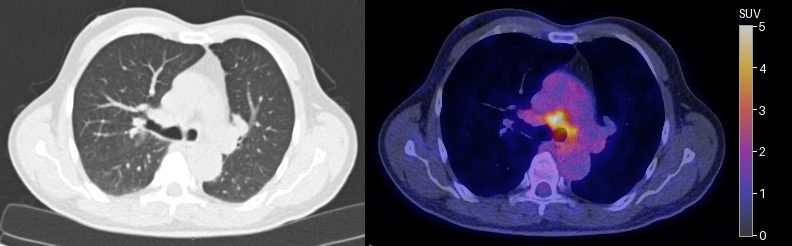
FDG PET/CT, axial view (lung window); CT on the left, PET fused with CT on the right.
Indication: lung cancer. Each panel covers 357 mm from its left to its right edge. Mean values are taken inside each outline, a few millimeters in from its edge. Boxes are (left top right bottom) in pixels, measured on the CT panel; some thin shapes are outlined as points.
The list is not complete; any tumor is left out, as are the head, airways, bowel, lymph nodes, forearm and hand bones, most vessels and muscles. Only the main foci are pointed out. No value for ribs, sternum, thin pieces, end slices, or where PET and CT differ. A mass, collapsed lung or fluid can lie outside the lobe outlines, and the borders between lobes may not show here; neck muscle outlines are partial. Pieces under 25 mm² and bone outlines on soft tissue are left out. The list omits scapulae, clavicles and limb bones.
The slice passes through the chest.
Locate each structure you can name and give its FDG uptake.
[{"structure": "lower lobe of the left lung", "location": "(202 166 266 201)", "uptake": "mean SUV 0.6"}, {"structure": "lower lobe of the right lung", "location": "(84 138 169 196)", "uptake": "mean SUV 0.5"}, {"structure": "upper lobe of the left lung", "location": "(208 38 293 182)", "uptake": "mean SUV 0.4"}, {"structure": "upper lobe of the right lung", "location": "(71 34 204 164)", "uptake": "mean SUV 0.4"}, {"structure": "aorta", "location": "(188 143 221 179) and (176 72 206 102)", "uptake": "mean SUV 1.6"}, {"structure": "pulmonary artery", "location": "(205 100 229 145)"}, {"structure": "left paraspinal muscles", "location": "(177 205 210 221)", "uptake": "mean SUV 0.8"}, {"structure": "right paraspinal muscles", "location": "(136 202 167 219)", "uptake": "mean SUV 0.8"}, {"structure": "sternum", "location": "(180 31 208 43)"}, {"structure": "vertebrae (parts of two levels)", "location": "(172 153 181 156) and outline 168,156 173,156 172,162 181,159 185,163 187,193 204,200 205,205 188,201 169,204 162,199 145,204 140,202 146,194 162,189 160,168 and (169 205 174 213)", "uptake": "mean SUV 1.4"}, {"structure": "right ribs", "location": "(108 26 132 41) and (67 91 72 114) and (70 138 76 162) and (152 175 158 186) and (87 183 109 201)"}, {"structure": "left ribs", "location": "(248 35 287 79) and (293 122 298 144) and (276 158 287 179) and (236 194 264 210)"}]
Focal uptake in the chest, left of the midline, next to the pulmonary artery, at (173 110 206 138): peak above the display maximum of SUV 5.